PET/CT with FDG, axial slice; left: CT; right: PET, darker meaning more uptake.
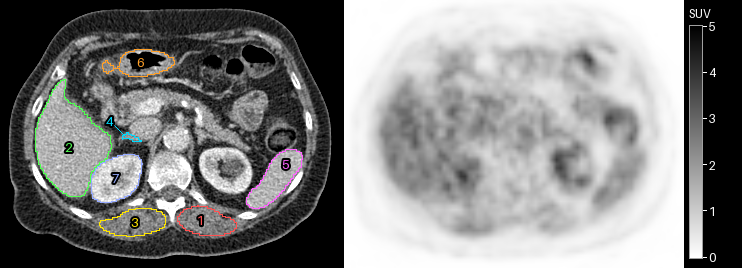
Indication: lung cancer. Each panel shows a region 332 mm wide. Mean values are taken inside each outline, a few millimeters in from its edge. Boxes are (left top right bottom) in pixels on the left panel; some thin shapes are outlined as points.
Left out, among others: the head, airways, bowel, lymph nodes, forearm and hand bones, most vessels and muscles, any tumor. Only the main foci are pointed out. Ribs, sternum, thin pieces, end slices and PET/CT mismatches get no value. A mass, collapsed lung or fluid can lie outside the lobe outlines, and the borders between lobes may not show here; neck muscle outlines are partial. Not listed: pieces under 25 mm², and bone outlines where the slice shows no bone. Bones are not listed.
Abdomen.
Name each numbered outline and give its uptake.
1: left deep back muscles, SUVmean 1.3
2: liver, SUVmean 2.4
3: right deep back muscles, SUVmean 1.7
4: right adrenal gland
5: spleen, SUVmean 2.0
6: stomach, SUVmean 0.9
7: right kidney, SUVmean 2.5
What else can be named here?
Left adrenal gland: (195 128 213 144)
Left kidney: (199 148 251 193); SUVmean 2.2
Pancreas: outline 146,88 190,95 218,117 222,128 236,132 248,150 214,139 203,127 199,109 188,107 184,101 163,104 161,99 151,96 136,106 136,113 127,105 120,104 123,94; SUVmean 1.7
Aorta: (163 128 188 150); SUVmean 2.0
Inferior vena cava: (129 117 161 139); SUVmean 2.1
Portal and splenic vein: (137 97 162 114) and (195 117 201 125); SUVmean 2.2